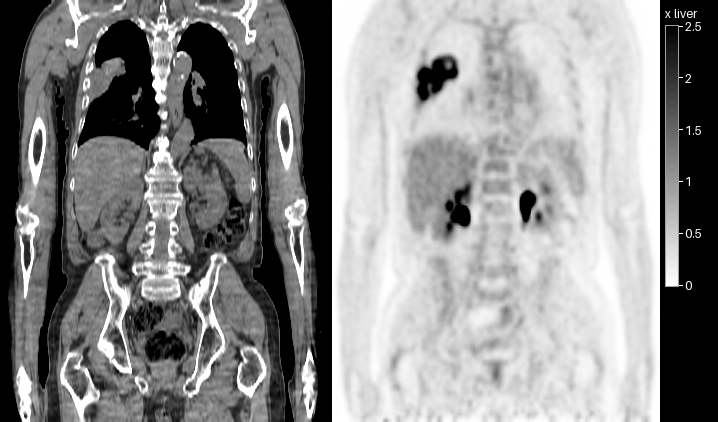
PET/CT with FDG, coronal view; left: CT; right: PET, darker meaning more uptake.
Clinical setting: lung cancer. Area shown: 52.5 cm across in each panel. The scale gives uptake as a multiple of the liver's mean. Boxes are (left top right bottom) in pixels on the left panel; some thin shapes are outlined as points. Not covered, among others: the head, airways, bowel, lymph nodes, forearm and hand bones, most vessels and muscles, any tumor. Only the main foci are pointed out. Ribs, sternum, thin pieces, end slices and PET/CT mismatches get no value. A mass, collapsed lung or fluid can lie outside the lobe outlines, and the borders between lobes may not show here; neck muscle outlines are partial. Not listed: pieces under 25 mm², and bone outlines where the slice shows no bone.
The plane lies in the back part of the trunk.
Right adrenal gland: (138 159 145 174). The left kidney is at (184 166 228 227), mean uptake 1.1 times the liver's. Right kidney (100 184 140 243): mean uptake 1.6 times the liver's. Liver (75 138 142 230): here 1.0 times the whole liver's mean. Left lower lobe (184 75 246 143): mean uptake 0.4 times the liver's. Right lower lobe, (79 63 159 149), mean uptake 0.4 times the liver's. The left upper lobe is at (178 22 237 87), mean uptake 0.3 times the liver's. The right upper lobe is at (96 22 149 74) and (115 81 118 83), mean uptake 0.3 times the liver's. Pancreas: (214 172 219 180). The spleen is at (201 141 250 202), mean uptake 0.8 times the liver's. Stomach at (197 147 201 152). The aorta is at (171 119 194 155) and (174 53 192 87), mean uptake 0.7 times the liver's. Pulmonary artery at (198 78 203 83). The left deep back muscles are at (168 0 182 21), mean uptake 0.4 times the liver's. Right deep back muscles (141 0 157 21): mean uptake 0.4 times the liver's. Left gluteus medius, (217 266 263 346), mean uptake 0.3 times the liver's. Right gluteus medius, (62 266 100 352), mean uptake 0.4 times the liver's. The left gluteus minimus is at outline 216,309 218,309 219,315 224,319 225,324 228,325 230,330 235,334 235,337 238,338 238,343 229,340 227,334 222,330 216,315. Right gluteus minimus at outline 103,303 105,303 106,312 99,331 99,337 92,346 83,346 89,334 96,327. Left psoas, (180 203 193 249), mean uptake 0.3 times the liver's. Right psoas at (128 203 145 249). The left ilium, acetabulum and ischium are at outline 214,253 223,253 226,259 226,262 220,266 216,287 211,297 214,318 223,334 224,349 218,358 215,358 214,362 211,363 208,377 201,381 197,393 187,396 186,393 183,393 182,384 184,378 189,378 195,371 196,356 203,327 201,316 193,303 196,291 201,287 201,281 204,280 209,271, mean uptake 0.4 times the liver's. Right ilium, acetabulum and ischium (95 253 131 371): mean uptake 0.6 times the liver's. Right inferior pubic (ischiopubic) ramus and ischium at (135 375 147 393). The sacrum is at (141 284 180 299) and (188 288 196 302) and (126 288 129 299), mean uptake 0.8 times the liver's. Left femur, (237 347 265 399), mean uptake 0.2 times the liver's. Right femur, (60 353 99 421) and (100 350 104 355), mean uptake 0.2 times the liver's. Left humerus, (277 103 293 180) and (288 200 305 221), mean uptake 0.2 times the liver's. Right humerus, (29 116 45 187) and (17 206 38 227), mean uptake 0.2 times the liver's. Left scapula outline 245,0 257,0 248,22 249,30 255,31 255,40 252,43 246,43 245,25 235,15 202,12 205,6 211,6 212,9 223,9 224,13 238,13 239,9 245,5: mean uptake 0.6 times the liver's. The right scapula is at outline 67,0 77,0 82,16 89,16 90,13 105,13 106,9 113,9 114,6 121,6 121,8 118,9 118,12 108,12 107,15 92,15 91,18 86,18 85,21 77,25 76,46 67,46 67,38 71,41 75,37 75,25 70,15. Vertebrae (parts of 14 levels), (160 3 165 15) and (157 16 167 24) and (141 19 161 33) and (165 19 183 33) and (153 34 173 55) and (152 56 170 71) and (154 72 168 83) and (154 84 164 96) and (158 147 168 155) and (154 163 176 174) and (149 178 178 196) and (148 200 178 218) and (146 222 154 233) and (170 222 178 233) and (140 238 153 252) and (168 238 181 255) and (133 263 189 280), mean uptake 0.9 times the liver's. Right ribs: (133 19 143 27) and (97 28 107 37) and (146 34 151 46) and (89 44 95 55) and (86 63 91 74) and (83 78 88 90) and (82 97 88 108) and (78 116 83 130) and (72 144 76 158) and (70 178 73 190). Left ribs: (182 19 197 27) and (212 22 226 33) and (174 34 179 46) and (228 41 236 52) and (234 63 241 71) and (238 81 244 93) and (241 100 246 112) and (244 119 248 130) and (247 144 252 158) and (252 178 255 190) and (250 213 252 221).
Increased uptake in or close to the left kidney lies at (187 191 203 221) and (205 213 208 218); highest among them: peak over 2.5 x liver, where the scale ends. On PET there is increased uptake at (113 184 137 230), in or next to the right kidney (peak over 2.5 x liver, where the scale ends).
An area of increased uptake lies in the right lung field, in or next to the right upper lobe, covering (84 56 126 102); peak over 2.5 x liver, where the scale ends.